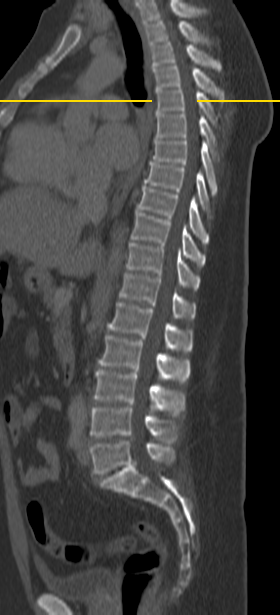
Sagittal CT along the spine; the yellow line, broken over the vertebra, marks the level of the next picture.
The slice is at T5.
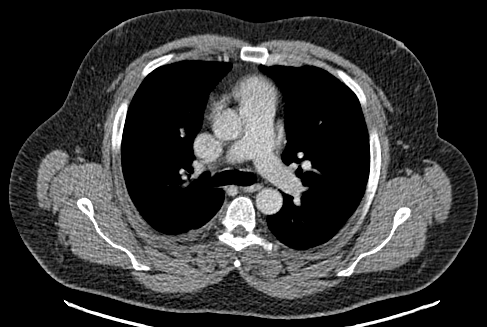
Transverse CT slice, soft-tissue window.
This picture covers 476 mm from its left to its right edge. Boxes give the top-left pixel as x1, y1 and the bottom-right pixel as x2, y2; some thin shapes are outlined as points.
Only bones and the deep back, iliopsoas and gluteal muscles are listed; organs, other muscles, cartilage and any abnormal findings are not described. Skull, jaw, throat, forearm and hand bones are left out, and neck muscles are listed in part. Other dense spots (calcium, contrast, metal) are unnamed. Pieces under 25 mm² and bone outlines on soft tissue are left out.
| Structure | Location |
|---|---|
| T5 | x1=218 y1=197 x2=271 y2=250 |
| left rib 4 | x1=339 y1=73 x2=364 y2=103 |
| left rib 5 | x1=364 y1=135 x2=380 y2=214 |
| right rib 4 | x1=142 y1=56 x2=169 y2=75 |
| right rib 5 | x1=113 y1=104 x2=126 y2=148 |
| sternum | x1=241 y1=47 x2=267 y2=63 |
| left scapula | outline 403,207 409,209 409,215 395,228 390,238 376,251 361,257 348,275 339,275 360,255 373,250 389,236 395,214 |
| right scapula | outline 82,198 90,201 99,230 114,244 129,251 140,264 147,267 146,269 136,269 125,251 113,246 97,231 89,216 78,206 77,203 |
| left paraspinal muscles | x1=242 y1=247 x2=278 y2=276 |
| right paraspinal muscles | x1=196 y1=244 x2=232 y2=271 |